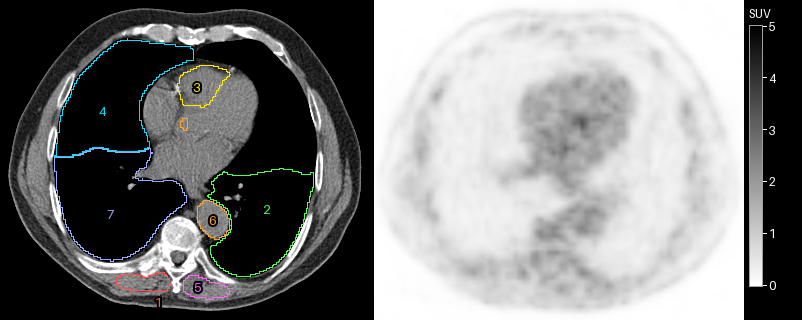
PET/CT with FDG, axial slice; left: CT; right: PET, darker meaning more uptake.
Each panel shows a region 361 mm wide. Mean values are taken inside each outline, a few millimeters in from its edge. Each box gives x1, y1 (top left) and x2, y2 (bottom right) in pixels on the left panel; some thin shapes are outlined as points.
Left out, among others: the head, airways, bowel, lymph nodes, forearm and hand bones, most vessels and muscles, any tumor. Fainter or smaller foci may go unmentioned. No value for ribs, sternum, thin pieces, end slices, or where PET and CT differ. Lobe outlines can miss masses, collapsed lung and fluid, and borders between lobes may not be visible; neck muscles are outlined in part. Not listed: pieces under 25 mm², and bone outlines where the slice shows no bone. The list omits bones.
Chest.
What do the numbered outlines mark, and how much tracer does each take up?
1: right deep back muscles, SUVmean 0.9
2: left lower lobe, SUVmean 0.5
3: right ventricle, SUVmean 1.5
4: right middle lobe, SUVmean 0.3
5: left deep back muscles, SUVmean 1.2
6: aorta, SUVmean 1.9
7: right lower lobe, SUVmean 0.4
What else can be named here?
Left upper lobe: x1=197 y1=40 x2=315 y2=174; SUVmean 0.4
Myocardium: x1=205 y1=72 x2=261 y2=147; SUVmean 1.6
Left atrium: x1=156 y1=134 x2=226 y2=179; SUVmean 1.9
Right atrium: x1=140 y1=81 x2=178 y2=139; SUVmean 1.5
Left ventricle: x1=200 y1=88 x2=249 y2=137